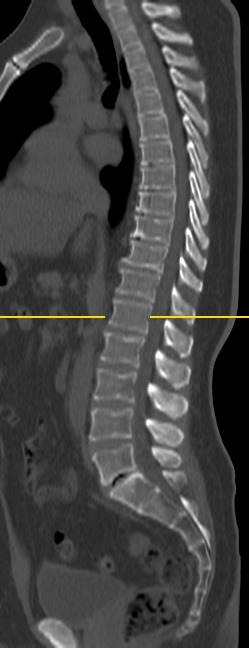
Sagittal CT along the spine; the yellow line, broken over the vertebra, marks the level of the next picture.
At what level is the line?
The slice is at L1.
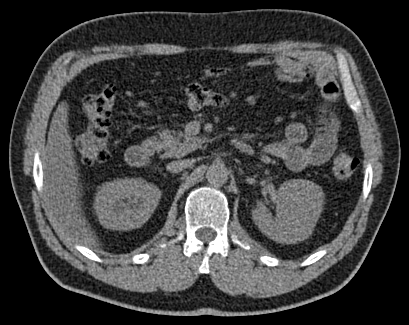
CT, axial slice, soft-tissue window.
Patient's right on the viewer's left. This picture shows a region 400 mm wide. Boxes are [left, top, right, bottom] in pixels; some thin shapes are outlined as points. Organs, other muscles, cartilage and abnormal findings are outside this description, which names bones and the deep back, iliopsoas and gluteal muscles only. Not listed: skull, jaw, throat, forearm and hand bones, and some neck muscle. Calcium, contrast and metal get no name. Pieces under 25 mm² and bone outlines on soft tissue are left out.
[{"structure": "part of T12", "location": "[200, 257, 208, 273] and [209, 246, 217, 253]"}, {"structure": "L1 vertebra", "location": "[183, 187, 228, 256] and [232, 236, 248, 248] and [168, 235, 184, 244]"}, {"structure": "left 10th rib", "location": "[365, 164, 371, 196]"}, {"structure": "left 11th rib", "location": "[302, 250, 325, 265]"}, {"structure": "left 12th rib", "location": "[261, 257, 277, 265]"}, {"structure": "right 10th rib", "location": "[34, 152, 42, 186]"}, {"structure": "right 11th rib", "location": "[75, 246, 99, 260]"}, {"structure": "right 12th rib", "location": "[132, 255, 147, 262]"}, {"structure": "left deep back muscles", "location": "[212, 249, 293, 293]"}, {"structure": "right deep back muscles", "location": "[109, 249, 197, 288]"}]